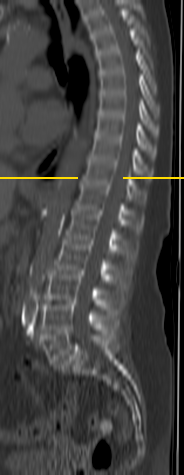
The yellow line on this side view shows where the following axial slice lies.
The line runs through the body of T11.
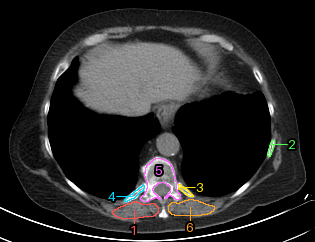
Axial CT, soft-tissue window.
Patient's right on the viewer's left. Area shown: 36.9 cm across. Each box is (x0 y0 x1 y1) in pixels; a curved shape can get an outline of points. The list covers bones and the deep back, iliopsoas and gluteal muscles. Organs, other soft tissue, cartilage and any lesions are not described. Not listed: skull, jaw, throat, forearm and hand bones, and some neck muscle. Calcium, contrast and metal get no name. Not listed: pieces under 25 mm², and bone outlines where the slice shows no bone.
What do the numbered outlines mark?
1: right deep back muscles
2: left 9th rib
3: left 11th rib
4: right 11th rib
5: T11 vertebra
6: left deep back muscles
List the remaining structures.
Part of T10: (160 210 166 217)
Left 7th rib: (253 69 262 82)
Left 8th rib: (268 103 273 115)
Left 10th rib: (234 183 248 196)
Right 7th rib: (54 67 64 78)
Right 8th rib: (45 102 48 114)
Right 9th rib: (45 138 51 156)
Right 10th rib: (66 179 82 194)